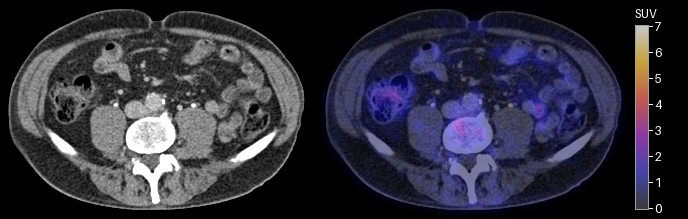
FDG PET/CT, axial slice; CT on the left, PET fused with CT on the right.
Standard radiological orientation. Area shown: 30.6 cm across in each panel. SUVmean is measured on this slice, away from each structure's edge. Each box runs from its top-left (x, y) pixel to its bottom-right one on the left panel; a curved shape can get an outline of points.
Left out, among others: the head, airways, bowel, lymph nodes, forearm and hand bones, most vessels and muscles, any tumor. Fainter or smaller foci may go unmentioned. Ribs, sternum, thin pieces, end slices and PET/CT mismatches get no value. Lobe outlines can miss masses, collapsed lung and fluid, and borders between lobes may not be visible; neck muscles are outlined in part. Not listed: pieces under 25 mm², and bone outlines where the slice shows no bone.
Level of the iliac crests.
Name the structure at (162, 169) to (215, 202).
Left paraspinal muscles, mean SUV 0.5.
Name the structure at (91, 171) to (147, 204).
Right paraspinal muscles, mean SUV 0.6.
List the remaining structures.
Vertebrae (parts of two levels): (126, 113) to (175, 152) and (160, 154) to (179, 168) and outline (160, 160) (167, 160) (172, 170) (165, 170) (156, 180) (158, 201) (154, 202) (150, 182) (141, 173) (134, 173) (133, 168) (136, 163) (141, 163) (153, 173); mean SUV 1.6
IVC: (125, 100) to (145, 118); mean SUV 1.2
Right psoas muscle: (91, 106) to (124, 155); mean SUV 0.7
Aorta: (145, 93) to (164, 110); mean SUV 1.2
Left psoas muscle: (177, 108) to (213, 152); mean SUV 0.5
Right iliac bone: (46, 129) to (76, 155)
Left iliac bone: outline (273, 131) (276, 131) (273, 138) (255, 155) (242, 161) (230, 161) (243, 149)